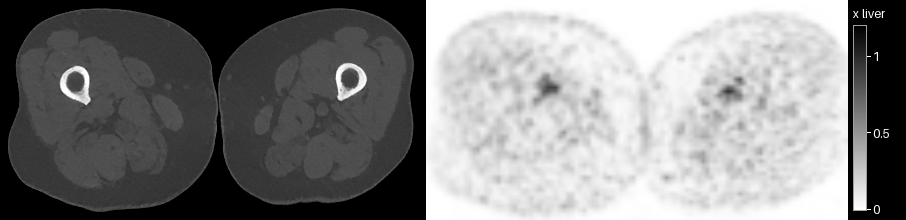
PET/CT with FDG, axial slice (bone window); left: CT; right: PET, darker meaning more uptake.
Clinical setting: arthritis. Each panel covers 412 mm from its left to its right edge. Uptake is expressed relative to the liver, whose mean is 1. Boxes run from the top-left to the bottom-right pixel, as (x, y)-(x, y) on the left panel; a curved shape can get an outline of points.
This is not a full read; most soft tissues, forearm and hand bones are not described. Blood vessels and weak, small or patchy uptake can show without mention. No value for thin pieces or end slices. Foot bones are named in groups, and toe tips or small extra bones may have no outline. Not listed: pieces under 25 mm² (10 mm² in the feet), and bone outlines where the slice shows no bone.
Thighs.
Anatomy and uptake:
- Left femur: (335, 61)-(368, 100); mean uptake 0.2 times the liver's
- Right femur: (58, 64)-(90, 103); mean uptake 0.2 times the liver's